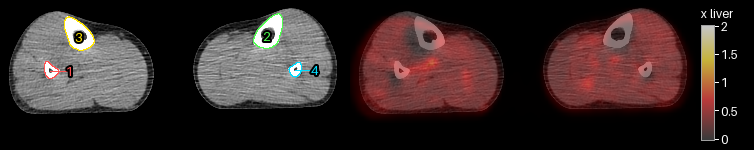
FDG PET/CT, axial view; left: CT; right: fused PET/CT.
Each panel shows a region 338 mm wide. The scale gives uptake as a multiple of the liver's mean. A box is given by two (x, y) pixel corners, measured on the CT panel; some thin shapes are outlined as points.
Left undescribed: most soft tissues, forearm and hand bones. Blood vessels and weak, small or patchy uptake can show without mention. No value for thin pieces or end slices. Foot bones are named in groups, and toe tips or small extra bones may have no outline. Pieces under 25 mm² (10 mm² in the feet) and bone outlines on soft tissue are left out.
The slice passes through the lower legs.
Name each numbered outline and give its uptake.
1: right fibula
2: left tibia, about 0.1 x liver
3: right tibia, about 0.2 x liver
4: left fibula